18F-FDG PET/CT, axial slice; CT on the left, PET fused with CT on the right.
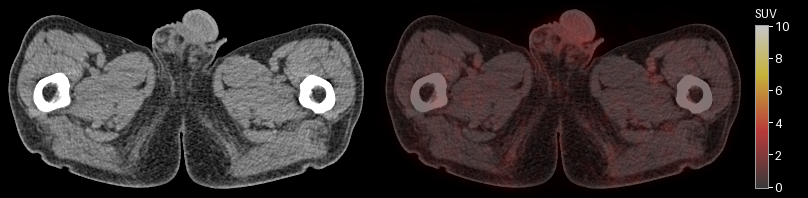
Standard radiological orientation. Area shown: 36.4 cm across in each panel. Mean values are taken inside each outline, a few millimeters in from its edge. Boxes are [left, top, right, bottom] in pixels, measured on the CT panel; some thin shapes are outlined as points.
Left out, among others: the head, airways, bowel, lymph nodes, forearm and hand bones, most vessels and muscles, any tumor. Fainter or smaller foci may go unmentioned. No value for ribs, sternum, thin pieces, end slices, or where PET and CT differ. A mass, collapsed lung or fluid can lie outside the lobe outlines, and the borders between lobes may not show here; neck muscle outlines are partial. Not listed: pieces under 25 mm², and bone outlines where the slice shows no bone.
Upper thighs.
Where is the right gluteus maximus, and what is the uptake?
At [43, 119, 115, 165]; SUVmean 0.6.
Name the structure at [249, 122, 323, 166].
Left gluteus maximus, SUVmean 0.6.
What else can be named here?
Right femur: [33, 73, 70, 111]; SUVmean 0.6
Left femur: [299, 75, 334, 112]; SUVmean 0.6